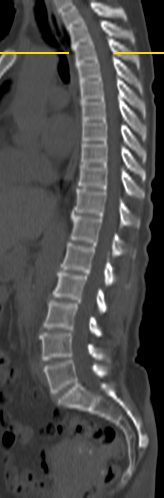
Sagittal CT along the spine; the yellow line, broken over the vertebra, marks the level of the next picture.
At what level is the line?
The line runs through the body of T4.
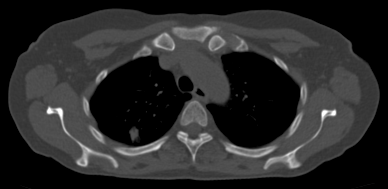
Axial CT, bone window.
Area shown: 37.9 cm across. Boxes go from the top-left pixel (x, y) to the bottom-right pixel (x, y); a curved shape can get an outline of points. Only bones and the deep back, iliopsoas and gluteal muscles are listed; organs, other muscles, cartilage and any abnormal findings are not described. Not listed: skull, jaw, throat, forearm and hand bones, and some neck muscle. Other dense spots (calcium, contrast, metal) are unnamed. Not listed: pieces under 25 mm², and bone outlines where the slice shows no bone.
The T4 vertebra is at (181, 101) to (206, 126) and outline (176, 135) (183, 135) (190, 139) (197, 139) (204, 135) (209, 135) (212, 138) (204, 141) (198, 147) (193, 160) (192, 153) (186, 144) (179, 140). Left rib 1: (233, 38) to (248, 51). Left rib 2 at (275, 58) to (288, 71). The left rib 3 is at (301, 84) to (306, 104). The left rib 4 is at (287, 112) to (302, 137). Left rib 5 at outline (220, 140) (243, 149) (263, 149) (273, 146) (275, 148) (258, 157) (250, 157) (227, 150). Right rib 1 at (133, 47) to (144, 58). The right rib 2 is at (96, 70) to (106, 83). The right rib 3 is at (84, 98) to (89, 115). Right rib 4 at (90, 125) to (104, 143). The right rib 5 is at outline (167, 136) (159, 148) (141, 154) (122, 154) (115, 149) (134, 149) and (144, 44) to (150, 55). The sternum is at (171, 26) to (216, 41). Left clavicle: (208, 34) to (226, 50). Right clavicle: (151, 32) to (174, 50). Left scapula: outline (323, 109) (335, 109) (336, 113) (327, 117) (317, 135) (297, 151) (296, 158) (300, 164) (289, 167) (279, 162) (265, 168) (269, 157) (288, 152) (317, 131). Right scapula: outline (49, 106) (62, 109) (65, 128) (73, 137) (96, 151) (110, 154) (117, 166) (99, 156) (92, 156) (85, 166) (78, 164) (76, 160) (81, 155) (81, 149) (65, 133) (59, 117) (46, 112). Left paraspinal muscles at (198, 144) to (226, 165). The right paraspinal muscles are at (159, 144) to (188, 163).